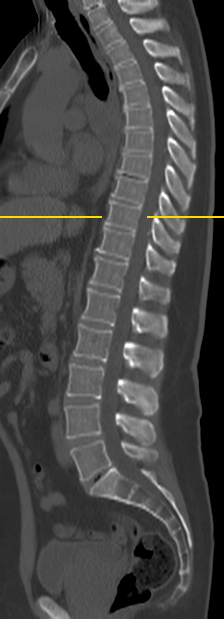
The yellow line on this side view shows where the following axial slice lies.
The slice is at T10.
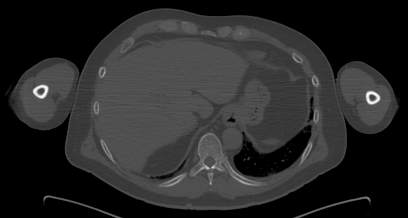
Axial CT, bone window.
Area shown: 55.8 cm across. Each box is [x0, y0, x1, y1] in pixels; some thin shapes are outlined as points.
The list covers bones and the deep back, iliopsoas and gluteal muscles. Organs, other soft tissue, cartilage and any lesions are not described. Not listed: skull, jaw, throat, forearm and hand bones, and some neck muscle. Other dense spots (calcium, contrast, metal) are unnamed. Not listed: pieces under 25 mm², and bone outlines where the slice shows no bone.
Structures:
Part of T9: [207, 173, 212, 184]
T10 vertebra: [190, 133, 226, 176]
Left 6th rib: [292, 53, 302, 62]
Left 7th rib: [312, 75, 318, 86]
Left 8th rib: [314, 109, 318, 122]
Left 9th rib: [300, 142, 312, 164]
Left 10th rib: outline 224,158 226,158 230,167 237,174 262,184 250,185 240,182 229,173 223,164
Right 6th rib: [121, 39, 131, 51]
Right 7th rib: [99, 67, 104, 77]
Right 8th rib: [93, 101, 98, 114]
Right 9th rib: [101, 140, 114, 163]
Right 10th rib: [158, 173, 187, 186]
Sternum: [206, 31, 213, 34]
Left humerus: [365, 90, 380, 104]
Right humerus: [32, 84, 48, 98]
Left deep back muscles: [213, 174, 247, 196]
Right deep back muscles: [172, 174, 206, 194]